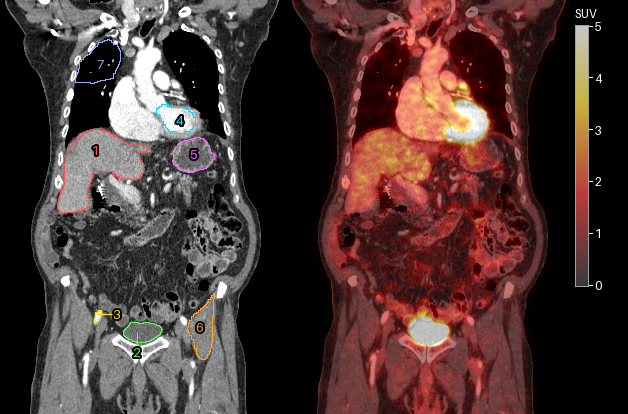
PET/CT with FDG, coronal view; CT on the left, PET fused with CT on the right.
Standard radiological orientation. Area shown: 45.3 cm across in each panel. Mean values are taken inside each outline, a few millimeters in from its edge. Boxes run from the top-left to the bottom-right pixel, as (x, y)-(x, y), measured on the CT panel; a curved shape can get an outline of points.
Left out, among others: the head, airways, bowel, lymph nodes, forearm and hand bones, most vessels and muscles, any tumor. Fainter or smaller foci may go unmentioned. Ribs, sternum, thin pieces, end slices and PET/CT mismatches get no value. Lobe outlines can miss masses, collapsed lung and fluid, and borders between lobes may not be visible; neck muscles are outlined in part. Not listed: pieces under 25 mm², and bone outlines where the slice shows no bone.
The plane lies in the middle of the trunk.
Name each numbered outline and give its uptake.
1: liver, SUVmean 2.3
2: urinary bladder, peak above SUV 5, the top of the scale
3: right external iliac or femoral artery
4: left ventricle, SUVmean 4.6, well above the liver
5: stomach, SUVmean 1.7, below the liver
6: left iliopsoas, SUVmean 0.8
7: right upper lobe, SUVmean 0.6, well below the liver
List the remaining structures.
Left lower lobe: (208, 115)-(223, 136)
Right lower lobe: (65, 114)-(108, 143); SUVmean 0.4, well below the liver
Right middle lobe: (70, 79)-(113, 120); SUVmean 0.6, well below the liver
Left upper lobe: (163, 29)-(218, 118); SUVmean 0.6, well below the liver
Pancreas: (171, 172)-(193, 198) and (123, 203)-(141, 226); SUVmean 1.2, below the liver
Right thyroid lobe: (127, 7)-(138, 25)
Myocardium: outline (172, 100) (188, 102) (199, 111) (202, 117) (202, 126) (196, 135) (177, 139) (161, 133) (158, 126) (159, 119) (164, 127) (174, 134) (186, 134) (196, 125) (196, 117) (193, 112) (183, 106) (169, 105) (168, 102); above SUV 5, the top of the scale
Right atrium: (109, 85)-(155, 138); SUVmean 2.3, similar to the liver
Aorta: (133, 48)-(160, 109); SUVmean 2.3, similar to the liver
Left external iliac or femoral artery: (179, 315)-(186, 324)
Left external iliac or femoral vein: (175, 321)-(183, 337); SUVmean 1.2, below the liver
Right external iliac or femoral vein: (95, 316)-(106, 341); SUVmean 1.1, below the liver
Portal and splenic vein: (107, 175)-(139, 202) and (163, 182)-(171, 191); SUVmean 1.9, below the liver
Pulmonary artery: (152, 70)-(168, 88); SUVmean 2.3, similar to the liver
Right iliopsoas: (69, 291)-(91, 348); SUVmean 0.8
Left pubic bone: (140, 336)-(168, 362); SUVmean 1.5
Left ilium: (216, 280)-(225, 297)
Right pubic bone: (112, 334)-(138, 362); SUVmean 1.5
Right ilium: (61, 275)-(68, 285)
Left clavicle: (178, 6)-(190, 16)
Right clavicle: (100, 12)-(115, 25); SUVmean 0.9
Right humerus: (38, 0)-(49, 4)
Right ribs: (106, 29)-(115, 35) and (88, 42)-(94, 50) and (74, 56)-(80, 63) and (70, 71)-(75, 80) and (67, 89)-(72, 99) and (64, 106)-(68, 116) and (62, 124)-(67, 135) and (58, 151)-(62, 164) and (55, 175)-(62, 187)
Left ribs: (181, 24)-(193, 30) and (203, 35)-(209, 41) and (214, 49)-(221, 56) and (218, 63)-(223, 71) and (218, 84)-(221, 92) and (218, 102)-(223, 111) and (224, 121)-(229, 133) and (227, 147)-(232, 159) and (231, 172)-(234, 184)
A focus of increased uptake lies in the chest, left of the midline, next to the left upper lobe, at (172, 83)-(179, 92); peak SUV 4.2 in this picture.